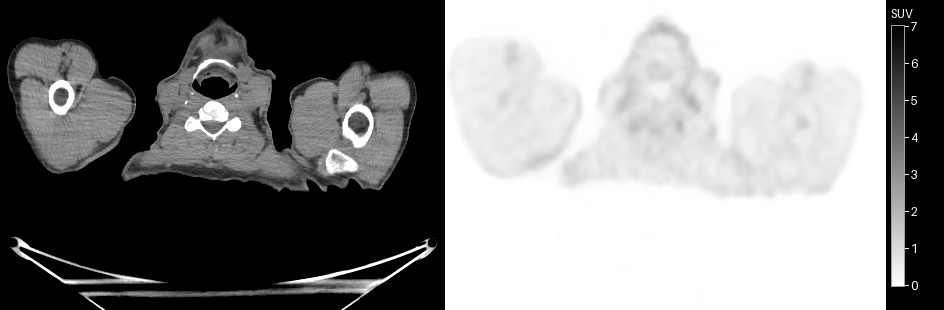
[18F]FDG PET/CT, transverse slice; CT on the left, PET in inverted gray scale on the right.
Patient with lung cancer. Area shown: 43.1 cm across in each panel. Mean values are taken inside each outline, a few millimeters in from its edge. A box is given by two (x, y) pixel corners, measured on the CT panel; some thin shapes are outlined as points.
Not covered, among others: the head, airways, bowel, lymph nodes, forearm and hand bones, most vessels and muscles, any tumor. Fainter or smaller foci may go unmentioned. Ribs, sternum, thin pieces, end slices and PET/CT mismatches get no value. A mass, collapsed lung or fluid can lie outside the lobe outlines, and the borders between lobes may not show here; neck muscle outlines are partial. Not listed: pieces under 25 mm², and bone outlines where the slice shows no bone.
Middle of the neck.
Left humerus (343, 103)-(372, 147): SUVmean 0.8. Right humerus, (48, 79)-(73, 114), SUVmean 0.8. Left scapula, (326, 150)-(357, 171), SUVmean 0.6. The cervical vertebrae (parts of two levels) are at (204, 101)-(224, 113) and (199, 110)-(209, 119) and (218, 113)-(227, 120) and outline (188, 118) (192, 118) (196, 121) (198, 121) (203, 129) (210, 135) (215, 135) (229, 121) (235, 118) (238, 118) (240, 125) (237, 128) (234, 128) (232, 130) (225, 128) (214, 137) (212, 137) (200, 128) (187, 130) (185, 128) (185, 123).